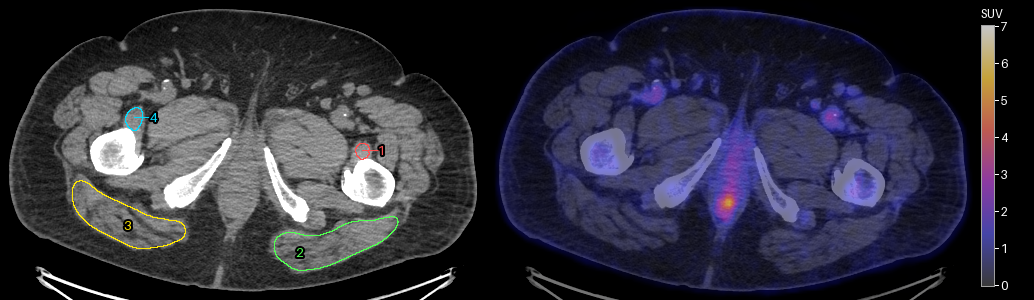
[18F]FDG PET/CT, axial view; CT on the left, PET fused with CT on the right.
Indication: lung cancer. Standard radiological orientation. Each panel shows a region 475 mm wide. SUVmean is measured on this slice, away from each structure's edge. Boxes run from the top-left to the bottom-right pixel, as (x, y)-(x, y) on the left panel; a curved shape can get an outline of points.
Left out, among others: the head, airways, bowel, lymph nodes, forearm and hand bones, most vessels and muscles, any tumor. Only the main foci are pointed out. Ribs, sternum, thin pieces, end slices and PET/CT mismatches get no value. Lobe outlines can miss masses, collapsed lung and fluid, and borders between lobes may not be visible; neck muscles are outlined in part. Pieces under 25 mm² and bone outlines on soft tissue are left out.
Pelvic level.
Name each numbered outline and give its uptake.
1: left iliopsoas
2: left gluteus maximus, SUVmean 0.5
3: right gluteus maximus, SUVmean 0.5
4: right iliopsoas, SUVmean 0.5
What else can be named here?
Left inferior pubic (ischiopubic) ramus and ischium: outline (265, 148) (269, 150) (283, 183) (304, 200) (308, 209) (304, 221) (295, 220) (281, 205) (264, 158); SUVmean 0.8
Right inferior pubic (ischiopubic) ramus and ischium: outline (227, 139) (229, 145) (222, 159) (196, 196) (182, 207) (171, 207) (165, 198) (165, 188) (202, 167); SUVmean 1.0
Left femur: (343, 158)-(394, 205); SUVmean 1.1
Right femur: (90, 128)-(142, 174); SUVmean 1.0
Further areas of uptake in the abdomen or pelvis: (233, 197)-(242, 207); peak SUV 5.6 in this picture.